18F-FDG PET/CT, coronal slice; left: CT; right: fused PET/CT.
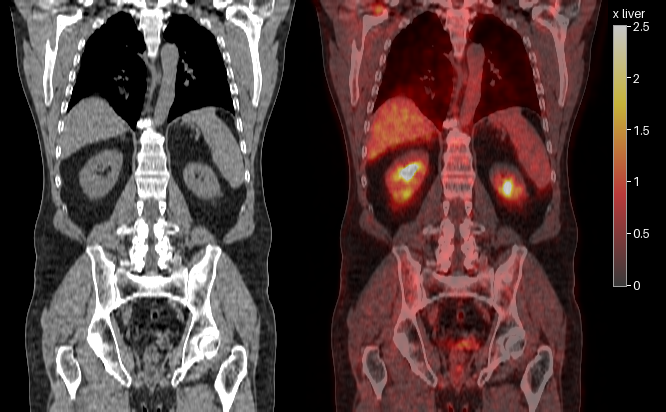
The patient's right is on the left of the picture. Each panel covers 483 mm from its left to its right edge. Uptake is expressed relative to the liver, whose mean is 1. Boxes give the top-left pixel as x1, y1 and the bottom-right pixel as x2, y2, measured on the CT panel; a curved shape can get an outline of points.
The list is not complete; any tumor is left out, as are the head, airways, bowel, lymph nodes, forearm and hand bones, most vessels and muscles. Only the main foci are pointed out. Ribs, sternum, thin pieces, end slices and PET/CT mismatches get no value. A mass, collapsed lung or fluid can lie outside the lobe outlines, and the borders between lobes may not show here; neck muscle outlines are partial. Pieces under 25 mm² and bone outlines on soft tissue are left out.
The plane lies in the back part of the trunk.
Left kidney x1=183 y1=162 x2=220 y2=199: mean uptake 1.0 times the liver's. The right kidney is at x1=78 y1=150 x2=123 y2=199, mean uptake 1.1 times the liver's. Liver, x1=61 y1=97 x2=128 y2=158, here 1.1 times the whole liver's mean. Left lower lobe x1=168 y1=44 x2=233 y2=121: mean uptake 0.3 times the liver's. The right lower lobe is at x1=68 y1=59 x2=145 y2=127, mean uptake 0.4 times the liver's. The left upper lobe is at x1=164 y1=16 x2=221 y2=58, mean uptake 0.2 times the liver's. The right upper lobe is at x1=81 y1=12 x2=144 y2=68, mean uptake 0.3 times the liver's. Spleen, x1=181 y1=106 x2=243 y2=186, mean uptake 0.6 times the liver's. Aorta, x1=154 y1=44 x2=177 y2=127, mean uptake 0.6 times the liver's. The right gluteus maximus is at x1=43 y1=312 x2=55 y2=339, mean uptake 0.3 times the liver's. Left gluteus medius x1=217 y1=256 x2=256 y2=345: mean uptake 0.3 times the liver's. The right gluteus medius is at x1=51 y1=253 x2=89 y2=345, mean uptake 0.3 times the liver's. Left gluteus minimus outline 212,293 215,293 217,297 224,324 231,331 232,342 227,342 224,339 216,324 210,305: mean uptake 0.3 times the liver's. Right gluteus minimus: outline 90,300 93,303 93,311 91,312 84,336 78,342 72,342 73,337 86,320. The left psoas is at x1=170 y1=181 x2=189 y2=227, mean uptake 0.2 times the liver's. Right psoas x1=115 y1=181 x2=134 y2=224: mean uptake 0.3 times the liver's. Left ilium, acetabulum and ischium, x1=171 y1=247 x2=221 y2=386, mean uptake 0.3 times the liver's. Right ilium, acetabulum and ischium x1=86 y1=247 x2=130 y2=386: mean uptake 0.4 times the liver's. The sacrum is at x1=114 y1=265 x2=187 y2=305, mean uptake 0.4 times the liver's. The left clavicle is at x1=214 y1=0 x2=234 y2=8. The right clavicle is at x1=78 y1=0 x2=91 y2=5. The left femur is at x1=215 y1=346 x2=246 y2=411 and x1=200 y1=334 x2=219 y2=358, mean uptake 0.1 times the liver's. The right femur is at x1=56 y1=346 x2=80 y2=399, mean uptake 0.2 times the liver's. The left humerus is at x1=248 y1=0 x2=273 y2=18, mean uptake 0.2 times the liver's. Right humerus: x1=45 y1=0 x2=53 y2=2. The left scapula is at outline 231,3 233,6 248,6 253,16 256,16 257,19 262,19 257,44 261,86 256,105 253,105 254,72 249,41 245,31 238,24 234,24 233,21 227,21 226,6 230,6, mean uptake 0.4 times the liver's. Right scapula outline 54,9 57,9 58,12 66,12 67,16 73,16 74,12 79,9 81,15 79,21 68,24 59,34 52,69 52,99 47,105 45,102 43,75 47,41 52,50 56,43 56,12: mean uptake 0.4 times the liver's. Vertebrae (parts of 12 levels), outline 128,0 144,0 146,9 161,9 161,11 142,11 142,5 133,5 133,3 128,2 and x1=158 y1=0 x2=170 y2=5 and x1=140 y1=12 x2=161 y2=27 and x1=143 y1=28 x2=159 y2=40 and x1=147 y1=41 x2=158 y2=55 and x1=141 y1=125 x2=158 y2=139 and x1=139 y1=140 x2=164 y2=155 and x1=135 y1=156 x2=167 y2=174 and x1=136 y1=178 x2=168 y2=196 and x1=137 y1=200 x2=142 y2=214 and x1=159 y1=200 x2=165 y2=211 and outline 137,218 142,218 144,224 147,225 147,236 144,237 142,246 136,230 134,233 117,233 118,228 122,228 123,225 126,225 127,228 133,228 and x1=154 y1=218 x2=178 y2=239 and x1=129 y1=237 x2=147 y2=258 and x1=155 y1=237 x2=172 y2=255 and x1=121 y1=253 x2=143 y2=267 and x1=158 y1=253 x2=180 y2=271, mean uptake 0.6 times the liver's. Right ribs: x1=118 y1=0 x2=126 y2=5 and x1=131 y1=9 x2=138 y2=15 and x1=93 y1=19 x2=102 y2=27 and x1=78 y1=41 x2=84 y2=49 and x1=74 y1=56 x2=79 y2=65 and x1=69 y1=72 x2=74 y2=80 and x1=66 y1=87 x2=71 y2=96 and x1=61 y1=103 x2=66 y2=111 and x1=58 y1=122 x2=62 y2=133 and x1=56 y1=147 x2=60 y2=158 and x1=56 y1=175 x2=59 y2=186 and x1=63 y1=206 x2=66 y2=211. Left ribs: x1=175 y1=0 x2=186 y2=5 and x1=164 y1=12 x2=168 y2=18 and x1=201 y1=19 x2=210 y2=27 and x1=217 y1=37 x2=223 y2=46 and x1=223 y1=53 x2=229 y2=61 and x1=227 y1=69 x2=232 y2=77 and x1=230 y1=84 x2=237 y2=93 and x1=233 y1=100 x2=238 y2=108 and x1=237 y1=119 x2=241 y2=130 and x1=241 y1=140 x2=245 y2=152 and x1=246 y1=172 x2=248 y2=180.
On PET there is increased uptake at x1=197 y1=181 x2=205 y2=196, in or next to the left kidney (peak above 2.5 times the liver's mean, the top of the scale). On PET there is increased uptake at x1=93 y1=165 x2=112 y2=180, in or next to the right kidney (peak above 2.5 times the liver's mean, the top of the scale).